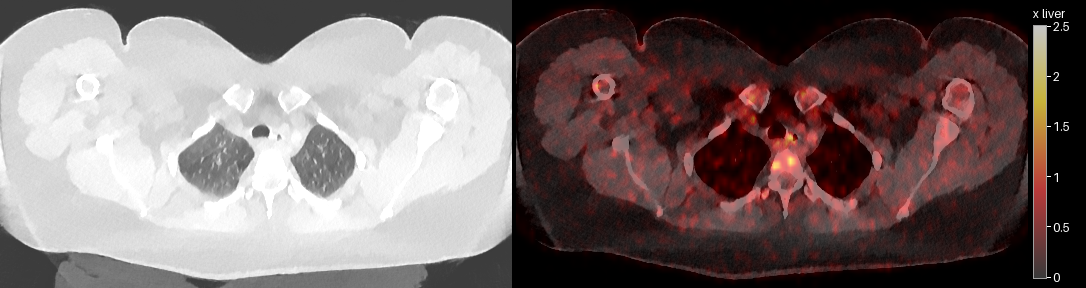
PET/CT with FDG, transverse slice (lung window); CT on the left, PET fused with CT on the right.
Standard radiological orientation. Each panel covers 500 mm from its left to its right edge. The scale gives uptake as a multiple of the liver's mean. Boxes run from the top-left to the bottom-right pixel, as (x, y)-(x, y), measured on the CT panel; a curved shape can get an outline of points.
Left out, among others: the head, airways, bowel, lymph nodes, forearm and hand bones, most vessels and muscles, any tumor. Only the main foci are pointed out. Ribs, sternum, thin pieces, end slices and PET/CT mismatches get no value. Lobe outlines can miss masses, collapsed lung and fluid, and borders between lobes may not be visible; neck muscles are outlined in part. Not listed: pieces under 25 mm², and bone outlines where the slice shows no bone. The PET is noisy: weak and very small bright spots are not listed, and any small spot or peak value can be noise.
The slice passes through the thoracic inlet.
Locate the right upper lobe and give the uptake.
At (176, 123)-(254, 199); mean uptake 0.3 times the liver's.
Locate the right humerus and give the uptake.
At (77, 72)-(97, 99); mean uptake 0.6 times the liver's.
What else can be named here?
Right clavicle: (226, 86)-(251, 110); mean uptake 0.9 times the liver's
Left humerus: (427, 77)-(458, 119); mean uptake 0.6 times the liver's
Right deep back muscles: (234, 195)-(263, 220); mean uptake 0.3 times the liver's
Vertebrae (parts of two levels): (255, 152)-(286, 174) and (279, 178)-(300, 200) and (253, 180)-(263, 187) and (255, 186)-(280, 217) and (245, 191)-(252, 199); mean uptake 1.2 times the liver's
Left clavicle: (281, 88)-(309, 110); mean uptake 0.7 times the liver's
Left upper lobe: (292, 123)-(357, 197); mean uptake 0.2 times the liver's
Right scapula: outline (101, 135) (111, 135) (115, 170) (136, 194) (140, 204) (146, 209) (145, 214) (141, 214) (134, 195) (116, 180) (107, 154) (96, 148)
Left ribs: (317, 113)-(340, 132) and (357, 152)-(365, 169) and outline (288, 170) (309, 193) (321, 200) (340, 200) (339, 206) (321, 209) (312, 205) (289, 182)
Left scapula: outline (427, 117) (438, 120) (443, 133) (424, 152) (420, 167) (393, 203) (392, 214) (382, 217) (382, 212) (418, 161) (419, 132); mean uptake 0.6 times the liver's
Left deep back muscles: (274, 193)-(303, 219); mean uptake 0.3 times the liver's
Right ribs: (192, 118)-(214, 139) and (167, 153)-(176, 174) and outline (243, 186) (245, 187) (243, 194) (225, 208) (208, 209) (204, 206) (206, 201) (217, 203)